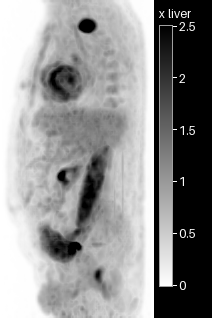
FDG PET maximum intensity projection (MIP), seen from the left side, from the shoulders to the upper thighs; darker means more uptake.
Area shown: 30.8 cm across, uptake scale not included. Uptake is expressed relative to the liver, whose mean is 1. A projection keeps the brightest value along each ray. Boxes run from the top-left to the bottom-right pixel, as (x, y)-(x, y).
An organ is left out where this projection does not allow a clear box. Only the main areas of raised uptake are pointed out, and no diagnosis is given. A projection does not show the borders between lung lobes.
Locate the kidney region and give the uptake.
At (58, 162)-(89, 198); peak above the display maximum of 2.5 x liver.
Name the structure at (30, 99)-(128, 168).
Liver, around 1.1 on the scale as projected.
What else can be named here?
Bladder: (38, 224)-(91, 265); peak above the display maximum of 2.5 x liver
Heart: (39, 54)-(94, 108); peak above the display maximum of 2.5 x liver
Focal uptake at the level of the chest, at (77, 17)-(96, 33): peak above the display maximum of 2.5 x liver. An area of increased uptake lies at the levels from the abdomen down to the pelvis, covering (78, 172)-(103, 223); peak above the display maximum of 2.5 x liver. There is a focus of increased uptake at the level of the abdomen (peak above the display maximum of 2.5 x liver), at (91, 157)-(101, 170). Focal uptake at the level of the chest, at (72, 54)-(78, 60): up to 1.7 x liver.
Further areas of uptake project over the abdomen or pelvis at (94, 269)-(101, 280); peak above the display maximum of 2.5 x liver.